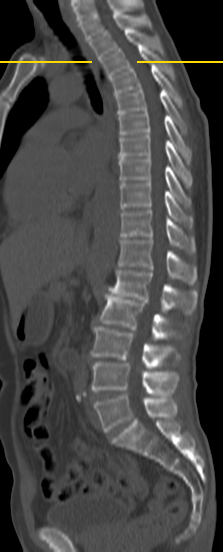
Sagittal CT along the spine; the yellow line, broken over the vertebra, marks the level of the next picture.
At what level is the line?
The slice is at T4.
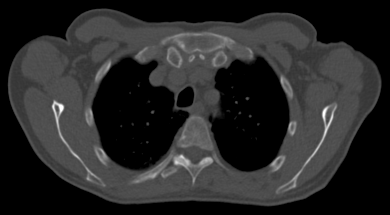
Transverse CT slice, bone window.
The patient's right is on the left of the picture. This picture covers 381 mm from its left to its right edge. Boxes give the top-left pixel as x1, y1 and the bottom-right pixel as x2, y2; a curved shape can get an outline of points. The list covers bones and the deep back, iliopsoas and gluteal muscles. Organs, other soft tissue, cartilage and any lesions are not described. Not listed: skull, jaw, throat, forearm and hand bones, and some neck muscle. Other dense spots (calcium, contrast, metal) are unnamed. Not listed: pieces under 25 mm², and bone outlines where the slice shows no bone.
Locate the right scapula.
Outline 54,100 64,107 59,117 62,136 85,165 101,179 102,185 87,179 84,166 60,138 51,107.
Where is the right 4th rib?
At x1=94 y1=146 x2=107 y2=165.
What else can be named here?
T4 vertebra: x1=179 y1=117 x2=212 y2=150 and outline 210,158 212,158 212,162 205,165 196,174 193,182 190,172 183,165 174,163 174,160 189,160 195,164
Sternum: x1=168 y1=32 x2=226 y2=61
Left 4th rib: x1=270 y1=155 x2=284 y2=171
Right 2nd rib: x1=96 y1=61 x2=110 y2=82
Left 5th rib: x1=211 y1=149 x2=220 y2=164
Left clavicle: x1=211 y1=50 x2=226 y2=65
Right 1st rib: x1=136 y1=48 x2=148 y2=62
Right 3rd rib: x1=85 y1=109 x2=92 y2=125
Left scapula: outline 333,102 336,103 336,108 321,145 299,174 295,185 277,191 301,168 316,148 324,130 322,110
Left deep back muscles: x1=199 y1=169 x2=227 y2=187
Part of T5: x1=162 y1=168 x2=176 y2=177 and x1=176 y1=155 x2=187 y2=159
Right deep back muscles: x1=162 y1=171 x2=189 y2=188
Right clavicle: x1=166 y1=46 x2=183 y2=66
Left 3rd rib: x1=288 y1=121 x2=295 y2=136
Left 1st rib: x1=238 y1=46 x2=252 y2=59
Right 5th rib: outline 174,149 176,152 173,158 154,177 133,182 139,175 150,171 164,161
Left 2nd rib: x1=281 y1=77 x2=292 y2=99